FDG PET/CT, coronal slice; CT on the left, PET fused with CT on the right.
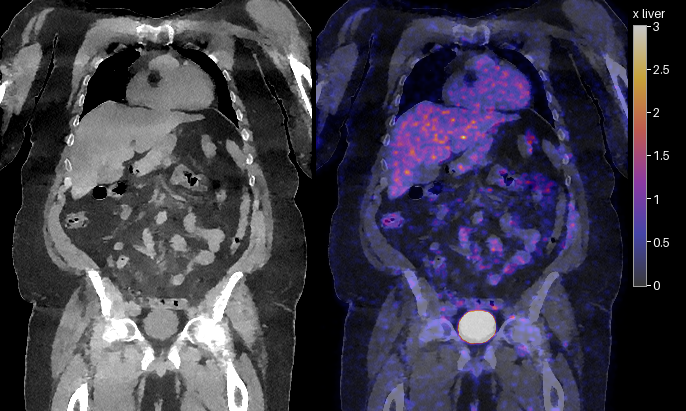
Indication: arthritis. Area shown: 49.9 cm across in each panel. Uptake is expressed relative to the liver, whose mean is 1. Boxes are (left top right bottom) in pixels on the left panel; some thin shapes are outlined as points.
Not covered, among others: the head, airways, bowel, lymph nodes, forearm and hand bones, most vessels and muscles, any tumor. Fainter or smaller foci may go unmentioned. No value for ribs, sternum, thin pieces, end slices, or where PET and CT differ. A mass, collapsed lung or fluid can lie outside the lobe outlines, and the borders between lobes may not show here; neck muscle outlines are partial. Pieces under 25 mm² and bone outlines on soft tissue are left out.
The plane lies in the front part of the trunk.
Anatomy and uptake:
Urinary bladder: (144 309 177 339); peak above 3 times the liver's mean, the top of the scale
Gallbladder: (97 165 120 183); mean uptake 0.3 times the liver's
Liver: (71 100 200 198); mean uptake on this slice 1.0 times the whole liver's mean
Left lower lobe: (234 121 237 124)
Right middle lobe: (81 71 127 115); mean uptake 0.1 times the liver's
Left upper lobe: outline 179,47 204,52 218,67 228,87 231,106 237,120 230,119 228,115 218,108 217,86 210,72 190,56 182,54 178,50; mean uptake 0.1 times the liver's
Right upper lobe: (93 47 139 75); mean uptake 0.1 times the liver's
Pancreas: (155 155 173 165)
Spleen: (226 139 242 165)
Stomach: (140 134 176 171); mean uptake 0.6 times the liver's
Myocardium: (171 65 213 110); mean uptake 0.7 times the liver's
Right atrium: (126 75 148 103); mean uptake 0.5 times the liver's
Left ventricle: (182 71 208 104); mean uptake 0.9 times the liver's
Right ventricle: (143 56 179 111); mean uptake 0.7 times the liver's
Left iliac artery: (191 306 195 310)
Left common iliac artery: (159 241 161 246)
Right iliac artery: (129 301 134 305)
Left iliac or femoral vein: (188 307 195 318)
Right iliac vein: (130 305 140 316); mean uptake 0.5 times the liver's
Left gluteus medius: (239 299 253 320); mean uptake 0.1 times the liver's
Right gluteus medius: (68 310 79 323); mean uptake 0.2 times the liver's
Left gluteus minimus: (227 286 243 331); mean uptake 0.2 times the liver's
Right gluteus minimus: (88 287 96 313)
Left iliopsoas: (197 276 228 316) and (229 340 234 346); mean uptake 0.2 times the liver's
Right iliopsoas: (103 280 126 318) and (91 341 103 363); mean uptake 0.2 times the liver's
Left ilium, acetabulum and superior pubic ramus: outline 236,271 240,271 242,274 235,281 229,292 221,318 210,322 203,334 203,340 183,339 179,341 182,330 191,319 195,319 200,315 207,320 213,319 214,306 229,283 231,275; mean uptake 0.3 times the liver's
Left pubic bone: (168 346 179 368); mean uptake 0.4 times the liver's
Right hip bone around the acetabulum: (112 319 143 340); mean uptake 0.5 times the liver's
Right ilium: outline 89,270 95,270 101,281 104,296 109,304 106,314 102,313 100,296 93,286; mean uptake 0.4 times the liver's
Right pubic bone: (141 347 153 369); mean uptake 0.4 times the liver's
Left femur: (226 359 248 410) and (205 325 226 354); mean uptake 0.2 times the liver's
Right femur: (66 384 87 410) and (103 326 116 341); mean uptake 0.1 times the liver's
Left humerus: (289 54 311 116); mean uptake 0.3 times the liver's
Right humerus: (0 81 6 100)
Sternum: (136 24 173 41)
Right ribs: (94 59 102 66) and (83 75 89 84) and (79 95 83 104) and (73 115 79 125) and (66 134 73 144) and (65 160 70 170)
Left ribs: (208 54 215 61) and (222 70 229 79) and (230 91 234 101) and (235 110 241 119) and (242 130 248 140) and (247 154 252 163) and (249 176 254 185)